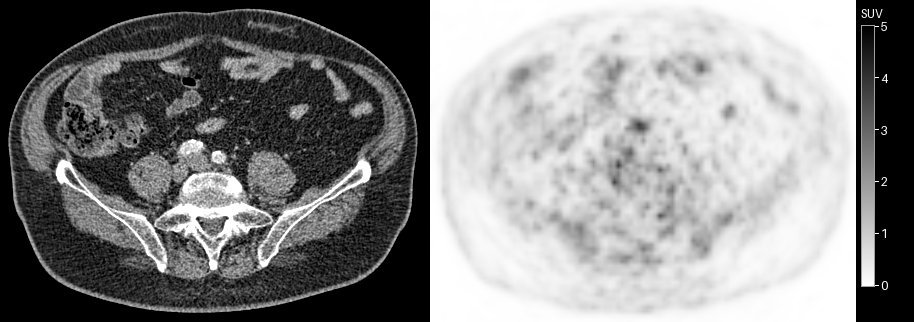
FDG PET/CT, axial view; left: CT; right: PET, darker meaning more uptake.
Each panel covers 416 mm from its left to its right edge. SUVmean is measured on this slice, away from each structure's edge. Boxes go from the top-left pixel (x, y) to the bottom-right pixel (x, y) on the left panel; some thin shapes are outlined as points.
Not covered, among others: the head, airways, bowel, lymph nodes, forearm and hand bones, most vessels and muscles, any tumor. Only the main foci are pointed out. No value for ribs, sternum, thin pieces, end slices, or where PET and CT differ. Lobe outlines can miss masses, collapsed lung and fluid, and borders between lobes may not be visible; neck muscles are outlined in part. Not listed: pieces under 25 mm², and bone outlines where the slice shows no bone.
The slice passes through the pelvis.
Left common iliac artery at (211, 151) to (225, 162). The right iliac artery is at (177, 140) to (202, 158), SUVmean 1.6. Left common iliac vein (188, 154) to (208, 170): SUVmean 1.9. Right common iliac vein at (173, 162) to (188, 182). Left deep back muscles (220, 243) to (253, 276): SUVmean 0.8. Right deep back muscles (169, 240) to (205, 276): SUVmean 1.2. Left gluteus maximus: (288, 254) to (305, 262). The right gluteus maximus is at (120, 257) to (145, 269). Left gluteus medius, (285, 186) to (364, 247), SUVmean 0.7. Right gluteus medius, outline (63, 186) (127, 228) (138, 240) (138, 249) (100, 238) (76, 226) (69, 219) (60, 198), SUVmean 0.8. Left psoas, (248, 153) to (292, 195), SUVmean 1.0. Left iliacus: (288, 191) to (316, 205). The right psoas is at (131, 156) to (168, 198), SUVmean 1.0. Right iliacus: (99, 193) to (135, 210). The left ilium is at outline (361, 159) (371, 165) (368, 180) (320, 204) (298, 221) (286, 233) (268, 264) (260, 266) (258, 248) (284, 211) (322, 198) (345, 179), SUVmean 1.4. Right ilium outline (61, 159) (70, 162) (77, 178) (101, 201) (115, 210) (145, 218) (165, 251) (166, 263) (162, 272) (122, 221) (87, 195) (57, 180) (55, 170): SUVmean 1.6. The sacrum is at (154, 202) to (272, 255), SUVmean 1.4. The vertebra is at (183, 173) to (240, 192), SUVmean 1.4.